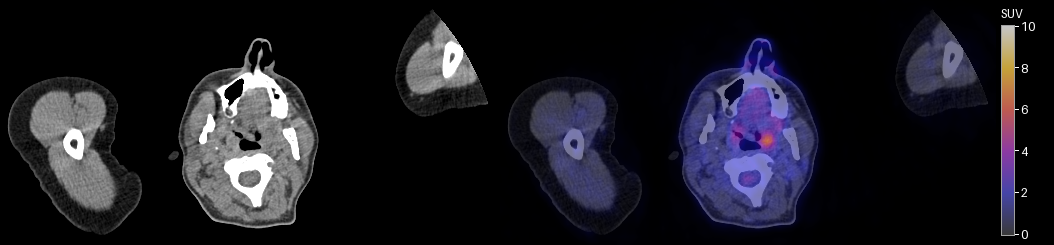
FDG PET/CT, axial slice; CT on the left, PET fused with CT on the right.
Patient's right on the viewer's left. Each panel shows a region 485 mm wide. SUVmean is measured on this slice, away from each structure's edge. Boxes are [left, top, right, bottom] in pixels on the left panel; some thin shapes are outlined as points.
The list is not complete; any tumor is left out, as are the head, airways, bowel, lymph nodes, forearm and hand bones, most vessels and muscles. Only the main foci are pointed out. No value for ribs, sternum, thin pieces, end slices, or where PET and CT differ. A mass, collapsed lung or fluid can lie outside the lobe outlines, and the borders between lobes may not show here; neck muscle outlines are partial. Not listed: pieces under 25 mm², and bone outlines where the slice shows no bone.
Level of the upper cervical spine.
Left humerus [443, 41, 462, 78]: SUVmean about 0.7. Right humerus [64, 129, 83, 159]: SUVmean about 1.0. The cervical vertebra is at [225, 154, 270, 205], SUVmean about 1.8.
Focal uptake at the level of the upper neck, left of the midline, in front of the spine, at [259, 131, 274, 148]: peak SUV 6.5 in this picture. A focus of increased uptake lies at the level of the upper neck, near the midline, in front of the spine, at [232, 126, 241, 139]; peak SUV 4.0 in this picture.